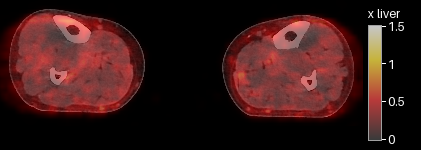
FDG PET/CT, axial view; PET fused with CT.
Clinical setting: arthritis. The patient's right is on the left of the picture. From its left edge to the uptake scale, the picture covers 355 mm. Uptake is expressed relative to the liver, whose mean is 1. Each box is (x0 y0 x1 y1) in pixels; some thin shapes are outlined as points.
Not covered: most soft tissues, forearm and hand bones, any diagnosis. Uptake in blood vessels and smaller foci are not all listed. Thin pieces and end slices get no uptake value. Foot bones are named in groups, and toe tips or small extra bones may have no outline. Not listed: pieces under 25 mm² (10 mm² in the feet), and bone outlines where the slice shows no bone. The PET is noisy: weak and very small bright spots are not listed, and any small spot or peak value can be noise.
The slice passes through the lower legs.
Outlined structures:
Left fibula: (301 70 317 89)
Right fibula: (49 67 67 83)
Left tibia: (274 20 309 49); about 0.3 x liver
Right tibia: (54 15 90 43); about 0.4 x liver